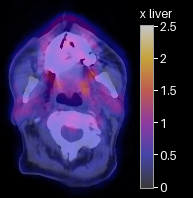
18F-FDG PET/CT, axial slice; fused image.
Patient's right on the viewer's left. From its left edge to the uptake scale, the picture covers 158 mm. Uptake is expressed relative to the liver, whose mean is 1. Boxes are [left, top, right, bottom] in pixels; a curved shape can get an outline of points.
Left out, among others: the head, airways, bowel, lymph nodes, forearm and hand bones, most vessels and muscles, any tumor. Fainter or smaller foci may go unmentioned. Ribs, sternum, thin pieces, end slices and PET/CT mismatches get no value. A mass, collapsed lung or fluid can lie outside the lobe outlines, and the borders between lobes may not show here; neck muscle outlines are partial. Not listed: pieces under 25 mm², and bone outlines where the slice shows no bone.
Level of the upper cervical spine.
Cervical vertebrae (parts of two levels), [49, 111, 99, 160] and [48, 114, 52, 128], mean uptake 0.8 times the liver's.